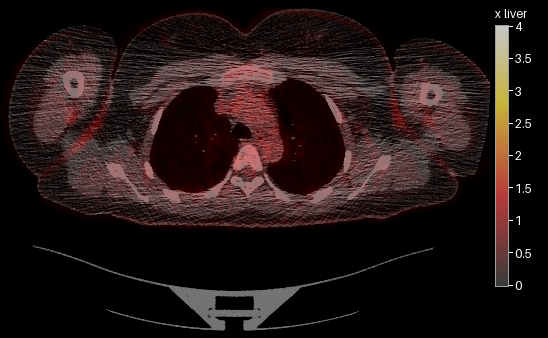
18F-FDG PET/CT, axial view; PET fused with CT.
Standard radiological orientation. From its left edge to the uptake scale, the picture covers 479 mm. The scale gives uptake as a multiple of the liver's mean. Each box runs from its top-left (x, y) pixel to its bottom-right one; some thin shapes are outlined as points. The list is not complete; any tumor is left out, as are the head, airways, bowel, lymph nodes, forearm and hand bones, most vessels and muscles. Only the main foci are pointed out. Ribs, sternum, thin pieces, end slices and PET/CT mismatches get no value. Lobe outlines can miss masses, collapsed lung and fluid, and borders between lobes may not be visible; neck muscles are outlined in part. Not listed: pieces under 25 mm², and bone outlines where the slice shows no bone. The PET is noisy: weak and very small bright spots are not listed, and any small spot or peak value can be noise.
Thoracic level.
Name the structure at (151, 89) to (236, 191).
Right upper lobe, mean uptake 0.2 times the liver's.
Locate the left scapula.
Outline (385, 155) (390, 157) (386, 168) (373, 173) (363, 187) (353, 197) (348, 198) (349, 194) (358, 189) (370, 174) (378, 159).
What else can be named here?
Left lower lobe: (268, 172) to (313, 194)
Left deep back muscles: (252, 189) to (279, 208); mean uptake 0.3 times the liver's
Aorta: (240, 103) to (282, 160); mean uptake 0.8 times the liver's
Right deep back muscles: (217, 187) to (243, 208); mean uptake 0.4 times the liver's
Left upper lobe: (266, 82) to (342, 188); mean uptake 0.2 times the liver's
Right scapula: outline (110, 163) (118, 164) (121, 167) (125, 176) (136, 190) (147, 198) (146, 201) (141, 199) (124, 179) (113, 176) (110, 173) (107, 168)
Sternum: (219, 65) to (273, 84)
Right humerus: (63, 71) to (83, 96); mean uptake 0.3 times the liver's
Vertebra: (234, 146) to (260, 169) and (232, 179) to (263, 195); mean uptake 0.9 times the liver's
Left ribs: (327, 98) to (340, 123) and (344, 151) to (350, 170) and (265, 177) to (293, 201) and (310, 188) to (329, 201)
Left humerus: (419, 83) to (442, 105); mean uptake 0.4 times the liver's
Right ribs: (152, 111) to (161, 134) and (145, 162) to (153, 177) and (201, 172) to (230, 197) and (164, 190) to (179, 200)